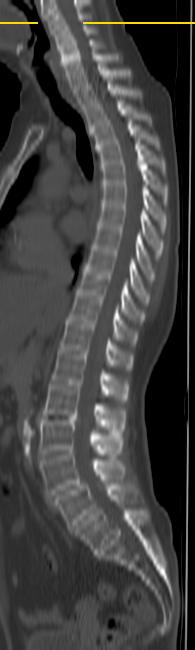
The yellow line on this side view shows where the following axial slice lies.
The line crosses the C3 vertebral body.
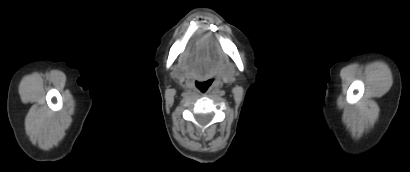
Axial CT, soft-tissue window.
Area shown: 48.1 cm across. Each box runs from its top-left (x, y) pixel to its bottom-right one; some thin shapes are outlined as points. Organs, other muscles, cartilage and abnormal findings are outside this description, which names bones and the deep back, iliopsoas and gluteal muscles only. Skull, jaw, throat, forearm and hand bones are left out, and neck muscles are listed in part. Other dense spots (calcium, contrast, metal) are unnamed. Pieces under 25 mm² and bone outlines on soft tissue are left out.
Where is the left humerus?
At (347, 80) to (363, 103).
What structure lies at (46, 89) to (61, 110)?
Right humerus.
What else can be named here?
C3 vertebra: outline (203, 97) (214, 104) (224, 103) (225, 108) (221, 111) (223, 118) (220, 121) (207, 126) (216, 115) (213, 110) (199, 112) (195, 110) (193, 104) (185, 105) (189, 102) (195, 103)
Part of C4: (183, 110) to (191, 119)